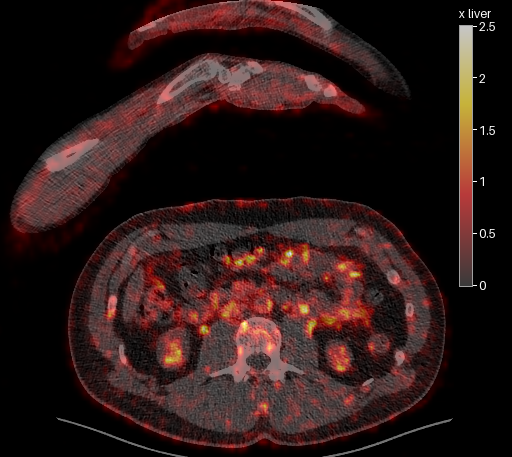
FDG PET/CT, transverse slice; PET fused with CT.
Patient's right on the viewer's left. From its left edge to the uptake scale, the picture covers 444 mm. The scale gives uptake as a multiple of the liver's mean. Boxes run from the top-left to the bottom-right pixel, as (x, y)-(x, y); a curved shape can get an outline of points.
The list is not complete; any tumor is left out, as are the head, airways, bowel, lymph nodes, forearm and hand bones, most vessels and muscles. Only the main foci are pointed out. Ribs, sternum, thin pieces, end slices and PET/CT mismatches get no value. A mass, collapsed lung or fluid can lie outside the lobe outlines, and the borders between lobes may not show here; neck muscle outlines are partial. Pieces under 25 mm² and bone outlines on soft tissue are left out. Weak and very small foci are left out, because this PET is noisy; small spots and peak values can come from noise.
Abdomen.
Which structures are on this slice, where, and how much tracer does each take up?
Anatomy and uptake:
Left kidney: (324, 339)-(354, 371)
Right kidney: (155, 326)-(190, 370)
Liver: (122, 267)-(144, 324)
Pancreas: (208, 288)-(234, 301)
Aorta: (254, 296)-(273, 313); mean uptake 0.8 times the liver's
Inferior vena cava: (221, 303)-(243, 316)
Left deep back muscles: (270, 375)-(350, 428); mean uptake 0.2 times the liver's
Right deep back muscles: (170, 378)-(256, 430); mean uptake 0.1 times the liver's
Left psoas: (282, 315)-(315, 365); mean uptake 0.1 times the liver's
Right psoas: (199, 320)-(233, 367); mean uptake 0.1 times the liver's
Vertebra: outline (254, 317) (266, 318) (275, 324) (279, 332) (279, 360) (301, 373) (285, 370) (282, 372) (284, 380) (279, 379) (268, 368) (271, 358) (262, 351) (253, 351) (244, 358) (249, 370) (241, 379) (234, 380) (232, 373) (211, 376) (236, 364) (239, 359) (237, 331) (243, 321); mean uptake 0.6 times the liver's
Right ribs: (108, 297)-(116, 310) and (119, 345)-(125, 362)
Left ribs: (388, 272)-(399, 283) and (407, 303)-(412, 316) and (396, 351)-(403, 364) and (364, 378)-(372, 385)